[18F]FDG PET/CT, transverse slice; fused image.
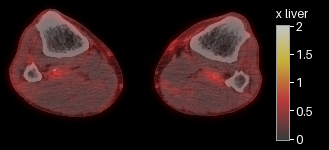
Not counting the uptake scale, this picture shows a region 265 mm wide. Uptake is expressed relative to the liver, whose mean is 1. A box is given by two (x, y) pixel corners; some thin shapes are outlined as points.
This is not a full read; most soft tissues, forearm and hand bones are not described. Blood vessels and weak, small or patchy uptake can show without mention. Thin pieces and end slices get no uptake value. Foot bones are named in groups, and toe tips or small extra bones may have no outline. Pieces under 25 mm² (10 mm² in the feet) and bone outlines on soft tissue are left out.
Lower legs.
The left fibula is at (226, 71)-(248, 91), about 0.1 x liver. Right fibula, (24, 63)-(41, 82), about 0.1 x liver. Left tibia, (190, 16)-(249, 62), about 0.1 x liver. Right tibia (36, 11)-(88, 57): about 0.1 x liver.